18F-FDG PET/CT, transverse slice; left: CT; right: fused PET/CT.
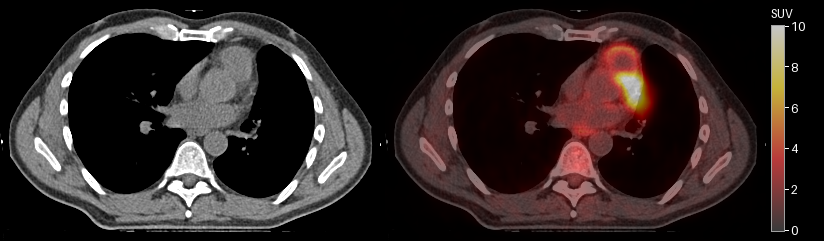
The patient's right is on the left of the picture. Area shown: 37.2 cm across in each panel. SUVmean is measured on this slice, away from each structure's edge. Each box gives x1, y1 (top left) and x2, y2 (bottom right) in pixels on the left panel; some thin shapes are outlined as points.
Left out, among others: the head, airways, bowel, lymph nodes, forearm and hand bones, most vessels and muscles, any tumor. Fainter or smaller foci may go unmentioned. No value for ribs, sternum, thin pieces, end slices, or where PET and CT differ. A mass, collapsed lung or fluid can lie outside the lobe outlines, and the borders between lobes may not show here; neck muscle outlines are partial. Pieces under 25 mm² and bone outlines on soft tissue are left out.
Thoracic level.
Anatomy and uptake:
- Lower lobe of the left lung: x1=214 y1=119 x2=311 y2=196; mean SUV 0.3
- Lower lobe of the right lung: x1=69 y1=111 x2=185 y2=192; mean SUV 0.4
- Middle lobe of the right lung: x1=68 y1=42 x2=193 y2=118 and x1=200 y1=45 x2=210 y2=56; mean SUV 0.3
- Upper lobe of the left lung: x1=248 y1=45 x2=313 y2=133; mean SUV 0.8
- Upper lobe of the right lung: x1=106 y1=34 x2=210 y2=64; mean SUV 0.3
- Left atrium: x1=175 y1=99 x2=236 y2=130; mean SUV 1.9
- Right atrium: x1=175 y1=66 x2=198 y2=96; mean SUV 1.3
- Right ventricle: x1=217 y1=46 x2=251 y2=82; mean SUV 3.6
- Aorta: x1=200 y1=73 x2=227 y2=99 and x1=203 y1=131 x2=227 y2=156; mean SUV 1.6
- Left paraspinal muscles: x1=194 y1=196 x2=242 y2=218; mean SUV 1.0
- Right paraspinal muscles: x1=143 y1=194 x2=182 y2=215; mean SUV 1.1
- Left scapula: x1=318 y1=152 x2=345 y2=182
- Right scapula: x1=35 y1=138 x2=59 y2=169
- Sternum: x1=179 y1=29 x2=208 y2=40
- Vertebra: x1=170 y1=142 x2=209 y2=177 and x1=167 y1=184 x2=209 y2=204; mean SUV 2.7
- Right ribs: x1=80 y1=37 x2=105 y2=58 and x1=62 y1=73 x2=71 y2=85 and x1=60 y1=100 x2=67 y2=115 and x1=63 y1=128 x2=71 y2=150 and x1=83 y1=169 x2=105 y2=193 and x1=159 y1=170 x2=171 y2=187
- Left ribs: x1=294 y1=56 x2=311 y2=79 and x1=314 y1=97 x2=321 y2=112 and x1=314 y1=125 x2=324 y2=141 and x1=306 y1=149 x2=315 y2=167 and x1=208 y1=173 x2=219 y2=188 and x1=272 y1=182 x2=296 y2=202